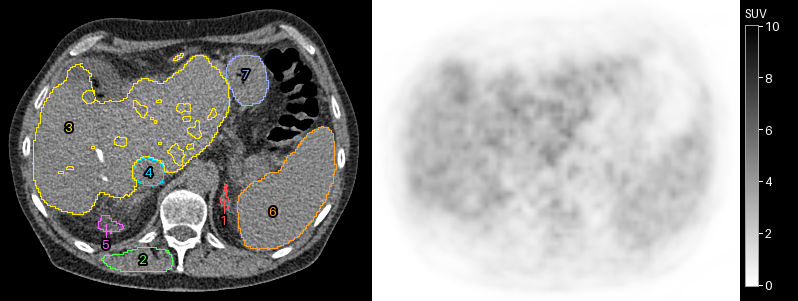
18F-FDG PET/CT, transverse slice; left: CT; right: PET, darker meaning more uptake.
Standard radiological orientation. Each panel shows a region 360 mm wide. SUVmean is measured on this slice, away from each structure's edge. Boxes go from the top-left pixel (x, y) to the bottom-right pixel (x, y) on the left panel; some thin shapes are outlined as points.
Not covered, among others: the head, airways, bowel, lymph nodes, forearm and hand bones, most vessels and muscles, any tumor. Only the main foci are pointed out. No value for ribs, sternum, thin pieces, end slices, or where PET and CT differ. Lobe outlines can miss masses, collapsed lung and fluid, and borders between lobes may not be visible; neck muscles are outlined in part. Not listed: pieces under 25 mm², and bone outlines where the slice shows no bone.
The slice passes through the abdomen.
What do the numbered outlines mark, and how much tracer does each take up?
1: left adrenal gland
2: right deep back muscles, SUVmean 0.8
3: liver, SUVmean 2.7
4: inferior vena cava, SUVmean 2.0
5: right kidney
6: spleen, SUVmean 2.2
7: stomach, SUVmean 2.2
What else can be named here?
Right adrenal gland: (129, 187) to (152, 208)
Gallbladder: (81, 60) to (119, 91)
Pancreas: (232, 157) to (263, 182)
Aorta: (186, 164) to (217, 191); SUVmean 1.9
Left deep back muscles: (186, 250) to (259, 276); SUVmean 0.9
Vertebra: (160, 190) to (206, 231) and outline (166, 237) (174, 238) (181, 243) (190, 238) (197, 238) (194, 245) (183, 252) (182, 271) (178, 271) (177, 268) (177, 249) (169, 245); SUVmean 2.1
Right ribs: (35, 86) to (48, 106) and (23, 137) to (29, 154) and (32, 193) to (46, 216) and (140, 232) to (155, 242) and (75, 240) to (91, 251)
Left ribs: (332, 95) to (339, 117) and (338, 149) to (343, 166) and (315, 204) to (329, 225) and (207, 235) to (223, 248) and (274, 247) to (291, 257)